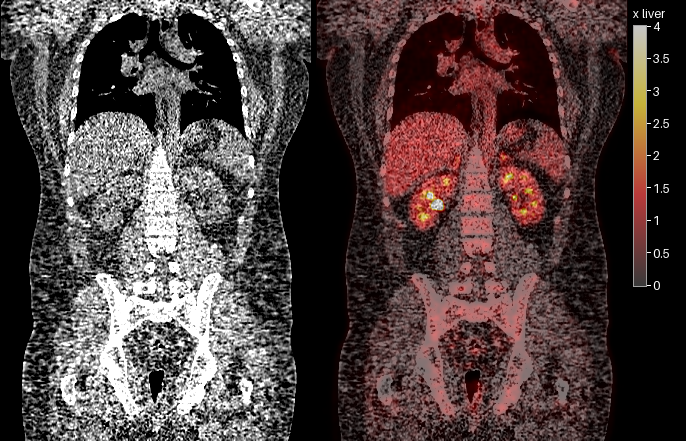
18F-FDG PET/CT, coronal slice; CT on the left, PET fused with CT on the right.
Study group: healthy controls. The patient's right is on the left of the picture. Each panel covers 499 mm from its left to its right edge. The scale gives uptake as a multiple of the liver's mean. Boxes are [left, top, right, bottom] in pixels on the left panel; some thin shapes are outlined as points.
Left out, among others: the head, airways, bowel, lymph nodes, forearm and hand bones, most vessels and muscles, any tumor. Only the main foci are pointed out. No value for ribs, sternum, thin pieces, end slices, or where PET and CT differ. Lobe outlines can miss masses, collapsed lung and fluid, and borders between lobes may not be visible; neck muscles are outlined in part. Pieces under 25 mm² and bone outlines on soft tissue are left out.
The plane lies in the back part of the trunk.
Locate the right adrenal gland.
At [131, 158, 143, 173].
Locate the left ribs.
At [194, 10, 205, 15] and [214, 23, 223, 28] and [227, 38, 232, 44] and [233, 53, 239, 62] and [237, 69, 242, 77] and [241, 86, 246, 96] and [242, 104, 246, 116] and [244, 126, 249, 138] and [249, 155, 252, 166] and [249, 188, 252, 197] and [239, 217, 243, 222].
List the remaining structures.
Left gluteus medius: [213, 281, 262, 358]; mean uptake 0.3 times the liver's
Left ilium, acetabulum and ischium: outline 216,273 219,274 219,277 209,305 208,336 206,341 206,346 215,368 212,376 203,385 204,392 199,403 193,405 187,414 179,414 176,411 176,407 188,389 191,363 199,346 199,338 190,333 195,314 197,290 207,274; mean uptake 0.6 times the liver's
Left upper lobe: [178, 15, 237, 81]; mean uptake 0.3 times the liver's
Right gluteus minimus: outline 104,331 106,331 106,332 107,333 107,336 105,338 105,339 103,341 103,343 102,344 102,348 101,349 101,351 100,351 99,352 99,354 97,356 96,356 95,357 95,358 94,358 93,359 93,361 92,361 92,360 91,359 91,357 93,355 93,353 94,352 94,350 95,350 97,348 97,347 98,347 100,345 100,344 101,344 103,342 103,334 104,333
Right upper lobe: [81, 15, 145, 71]; mean uptake 0.3 times the liver's
Right psoas: [120, 204, 145, 277]; mean uptake 0.2 times the liver's
Left atrium: [144, 70, 167, 87]
Right ribs: [110, 13, 121, 20] and [94, 25, 100, 30] and [82, 40, 89, 46] and [76, 54, 82, 61] and [73, 70, 79, 77] and [72, 86, 76, 96] and [71, 107, 76, 118] and [68, 132, 73, 143] and [65, 164, 68, 175] and [68, 198, 72, 206] and [82, 221, 85, 226]
Pulmonary artery: [177, 50, 192, 61] and [126, 60, 135, 68]; mean uptake 0.9 times the liver's
Aorta: [166, 97, 179, 166] and [166, 38, 181, 55]; mean uptake 0.9 times the liver's
Right gluteus medius: [65, 281, 104, 359]; mean uptake 0.2 times the liver's
Right gluteus maximus: [54, 324, 69, 374] and [56, 416, 78, 440]; mean uptake 0.3 times the liver's
Left scapula: [245, 0, 262, 12]; mean uptake 0.7 times the liver's
Left kidney: [182, 166, 228, 225]; mean uptake 1.5 times the liver's
Right kidney: [93, 176, 139, 230] and [121, 202, 125, 206]; mean uptake 1.7 times the liver's
Stomach: [185, 126, 206, 144]; mean uptake 0.8 times the liver's
Right ilium, acetabulum and ischium: [96, 274, 137, 415]; mean uptake 0.6 times the liver's
Right middle lobe: [79, 69, 125, 84]; mean uptake 0.2 times the liver's
Left adrenal gland: [184, 152, 190, 162]
Left femur: [240, 379, 251, 402]
Right scapula: [61, 0, 70, 3]
Left gluteus maximus: [244, 328, 273, 414] and [227, 422, 260, 440]; mean uptake 0.2 times the liver's
Spleen: [204, 122, 249, 184]; mean uptake 0.8 times the liver's
Right femur: [60, 374, 75, 403] and [97, 365, 106, 377]; mean uptake 0.2 times the liver's
Left psoas: [177, 198, 199, 269]; mean uptake 0.3 times the liver's
Liver: [68, 113, 150, 201]; here 1.1 times the whole liver's mean
Vertebrae (parts of 9 levels): [154, 0, 168, 3] and [154, 139, 164, 153] and [151, 157, 170, 170] and [148, 174, 173, 189] and [145, 193, 176, 211] and [145, 217, 176, 233] and [146, 239, 174, 252] and [144, 262, 154, 273] and [169, 262, 179, 272] and [133, 278, 154, 292] and [169, 278, 190, 291]; mean uptake 0.9 times the liver's
Sacrum: [124, 293, 195, 332]; mean uptake 0.7 times the liver's
Right lower lobe: [75, 79, 154, 131]; mean uptake 0.4 times the liver's
Left lower lobe: [180, 79, 245, 137]; mean uptake 0.3 times the liver's
Increased uptake in or close to the left kidney lies at [188, 173, 196, 182], [203, 208, 210, 214] and [208, 188, 215, 194]; highest among them: peak uptake 3.8 times the liver's mean. On PET there is increased uptake at [102, 212, 113, 220], [104, 190, 126, 210] and [127, 179, 132, 185], in or next to the right kidney (highest among them: peak over 4 x liver, where the scale ends).